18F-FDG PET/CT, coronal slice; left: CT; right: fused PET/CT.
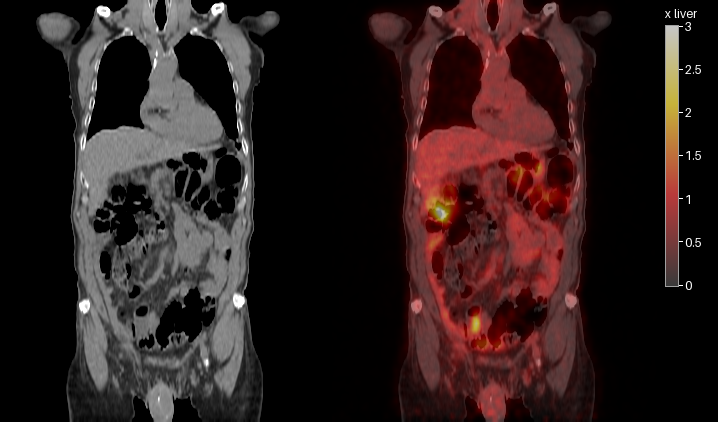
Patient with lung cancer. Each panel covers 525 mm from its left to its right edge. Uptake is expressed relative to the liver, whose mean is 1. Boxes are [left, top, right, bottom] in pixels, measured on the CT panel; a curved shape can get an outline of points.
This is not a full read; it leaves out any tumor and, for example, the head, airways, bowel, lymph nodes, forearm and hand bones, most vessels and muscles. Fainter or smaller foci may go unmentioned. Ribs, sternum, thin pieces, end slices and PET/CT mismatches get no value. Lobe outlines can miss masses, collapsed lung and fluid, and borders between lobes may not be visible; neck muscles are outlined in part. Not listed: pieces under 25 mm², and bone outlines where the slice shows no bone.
The plane lies in the front part of the trunk.
| Structure | Location | Uptake |
|---|---|---|
| gallbladder | [108, 178, 113, 187] | - |
| liver | [84, 128, 192, 215] | mean uptake on this slice 0.9 times the whole liver's mean |
| left lower lobe | [225, 128, 229, 133] | - |
| right middle lobe | [89, 91, 142, 133] | mean uptake 0.3 times the liver's |
| left upper lobe | [174, 38, 236, 140] | mean uptake 0.2 times the liver's |
| right upper lobe | [97, 38, 150, 93] | mean uptake 0.3 times the liver's |
| pancreas | [150, 169, 171, 193] | - |
| stomach | [176, 150, 213, 177] | mean uptake 0.8 times the liver's |
| left thyroid lobe | [163, 6, 175, 33] | - |
| right thyroid lobe | [143, 3, 157, 33] | - |
| myocardium | [185, 106, 223, 143] | - |
| right atrium | [138, 94, 160, 130] | mean uptake 0.7 times the liver's |
| left ventricle | [195, 113, 219, 137] | mean uptake 0.6 times the liver's |
| right ventricle | [156, 97, 197, 143] | mean uptake 0.6 times the liver's |
| aorta | [149, 53, 177, 108] | mean uptake 0.7 times the liver's |
| left external iliac or femoral artery | [201, 341, 208, 365] | - |
| pulmonary artery | [174, 78, 192, 96] | mean uptake 0.7 times the liver's |
| left iliopsoas | [212, 306, 236, 362] | mean uptake 0.3 times the liver's |
| right iliopsoas | [92, 322, 106, 352] | - |
| left ilium | [234, 294, 243, 308] | - |
| right ilium | [80, 300, 89, 312] | - |
| left clavicle | [212, 3, 222, 15] | - |
| right clavicle | [98, 6, 108, 15] | - |
| right ribs | [122, 31, 131, 37] and [104, 44, 107, 49] and [95, 59, 99, 71] and [92, 81, 96, 90] and [89, 100, 93, 108] and [85, 116, 89, 124] and [81, 134, 85, 149] and [81, 172, 87, 187] | - |
| left ribs | [190, 25, 201, 37] and [217, 44, 221, 49] and [228, 63, 232, 71] and [233, 81, 237, 93] and [236, 100, 240, 112] and [237, 119, 241, 133] and [242, 141, 246, 155] and [242, 175, 246, 190] | - |
There is increased uptake outside the named organs at [142, 319, 146, 330] (peak uptake 2.5 times the liver's mean). Uptake is also increased at [102, 203, 115, 221] (peak over 3 x liver, where the scale ends).